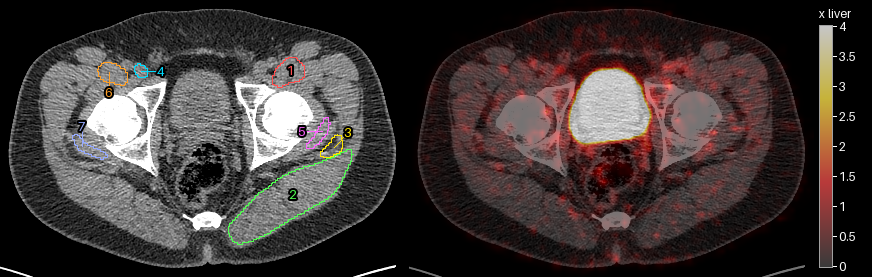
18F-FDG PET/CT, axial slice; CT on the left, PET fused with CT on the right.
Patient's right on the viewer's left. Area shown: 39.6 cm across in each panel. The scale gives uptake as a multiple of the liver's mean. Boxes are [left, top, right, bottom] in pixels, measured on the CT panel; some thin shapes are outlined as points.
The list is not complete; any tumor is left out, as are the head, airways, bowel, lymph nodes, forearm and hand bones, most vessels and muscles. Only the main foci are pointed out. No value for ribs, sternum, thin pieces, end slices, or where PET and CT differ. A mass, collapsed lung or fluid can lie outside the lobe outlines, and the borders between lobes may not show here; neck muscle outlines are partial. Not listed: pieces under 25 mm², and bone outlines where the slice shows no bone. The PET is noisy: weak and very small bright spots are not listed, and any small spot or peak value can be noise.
Pelvis.
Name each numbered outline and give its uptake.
1: left iliopsoas, mean uptake 0.5 times the liver's
2: left gluteus maximus, mean uptake 0.2 times the liver's
3: left gluteus medius
4: right external iliac or femoral vein
5: left gluteus minimus
6: right iliopsoas, mean uptake 0.4 times the liver's
7: right gluteus minimus
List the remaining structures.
Urinary bladder: [170, 69, 229, 129]; peak above 4 times the liver's mean, the top of the scale
Left external iliac or femoral artery: [266, 57, 276, 67]
Right external iliac or femoral artery: [121, 60, 133, 70]
Left external iliac or femoral vein: [252, 62, 267, 77]
Right gluteus maximus: [54, 158, 182, 247]; mean uptake 0.2 times the liver's
Right gluteus medius: [43, 109, 80, 164]; mean uptake 0.4 times the liver's
Left hip bone around the acetabulum: outline 237,82 273,89 267,104 263,102 257,109 257,121 261,126 264,122 265,127 275,134 299,138 287,153 253,168 254,138 245,106 238,99; mean uptake 0.4 times the liver's
Right hip bone around the acetabulum: [108, 82, 165, 173]; mean uptake 0.5 times the liver's
Sacrum: [191, 212, 220, 228]; mean uptake 0.2 times the liver's
Left femur: [262, 91, 314, 139]; mean uptake 0.2 times the liver's
Right femur: [86, 94, 141, 144]; mean uptake 0.2 times the liver's
Increased uptake in or close to the urinary bladder lies at [159, 68, 242, 144]; peak above 4 times the liver's mean, the top of the scale. The bladder's uptake reaches beyond its CT outline.